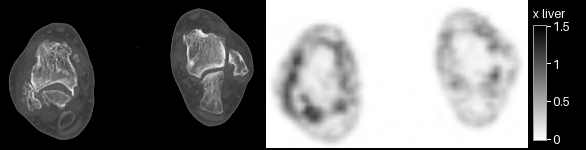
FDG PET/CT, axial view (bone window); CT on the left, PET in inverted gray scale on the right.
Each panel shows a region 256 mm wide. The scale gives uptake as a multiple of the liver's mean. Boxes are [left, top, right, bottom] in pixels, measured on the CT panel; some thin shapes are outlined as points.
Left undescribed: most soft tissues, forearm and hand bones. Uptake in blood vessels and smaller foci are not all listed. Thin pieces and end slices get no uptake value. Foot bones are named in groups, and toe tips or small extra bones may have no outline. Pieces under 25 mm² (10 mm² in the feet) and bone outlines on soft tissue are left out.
The slice passes through the ankles or feet.
Anatomy and uptake:
- Left fibula: [229, 48, 248, 75]; mean uptake 0.2 times the liver's
- Right fibula: [24, 79, 42, 109]
- Left tarsal bones: [184, 27, 229, 113]; mean uptake 0.1 times the liver's
- Right tarsal bones: [29, 41, 77, 123]; mean uptake 0.2 times the liver's
Increased uptake in the right ankle or foot, next to the right tarsal bones covers [18, 53, 35, 110] (peak uptake 1.1 times the liver's mean). There is a focus of increased uptake in the right ankle or foot, next to the right tarsal bones (peak uptake 1.1 times the liver's mean), at [37, 105, 54, 121]. Focal uptake in the right ankle or foot, next to the right tarsal bones, at [70, 103, 78, 109]: peak uptake 1.0 times the liver's mean. Blood vessels and other physiologic uptake can look like this, as can disease.